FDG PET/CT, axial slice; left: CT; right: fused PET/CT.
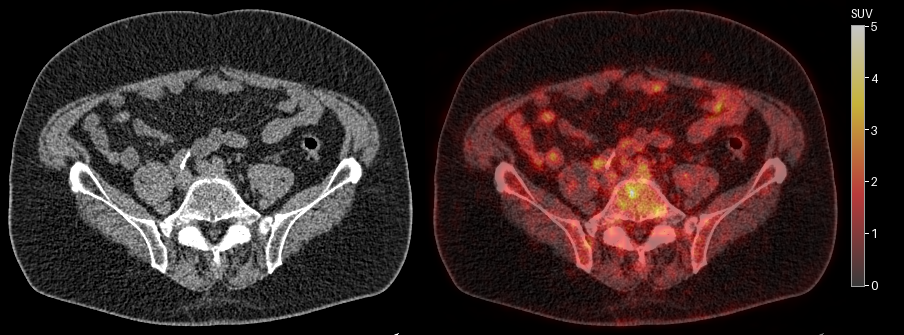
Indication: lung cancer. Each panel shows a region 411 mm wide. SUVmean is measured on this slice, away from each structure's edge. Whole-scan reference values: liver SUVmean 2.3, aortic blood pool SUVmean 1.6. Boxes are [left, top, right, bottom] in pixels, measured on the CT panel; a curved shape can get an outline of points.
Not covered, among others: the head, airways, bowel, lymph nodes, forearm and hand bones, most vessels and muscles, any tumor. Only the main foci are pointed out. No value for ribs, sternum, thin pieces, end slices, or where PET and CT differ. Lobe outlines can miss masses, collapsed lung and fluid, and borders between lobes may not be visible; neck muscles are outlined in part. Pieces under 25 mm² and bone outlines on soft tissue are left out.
Pelvis.
Outlined structures:
- Left common iliac artery: [212, 156, 226, 171]
- Right iliac artery: [169, 150, 189, 171]
- Left common iliac vein: [196, 161, 225, 177]
- Right common iliac vein: [175, 170, 191, 189]
- Left paraspinal muscles: [227, 249, 262, 284]; mean SUV 0.8
- Right paraspinal muscles: [172, 247, 212, 288]; mean SUV 0.9
- Left gluteus medius: [286, 184, 354, 252]; mean SUV 0.7
- Right gluteus medius: outline 76,195 94,199 134,228 145,242 146,254 142,257 133,254 126,246 84,220 76,209; mean SUV 0.6
- Left psoas muscle: [247, 164, 291, 200]; mean SUV 1.2
- Left iliacus muscle: outline 326,178 328,178 325,184 311,198 286,211 281,209 293,196 312,185 319,184
- Right psoas muscle: [135, 164, 172, 206]; mean SUV 1.0
- Right iliacus muscle: outline 98,176 131,196 145,208 146,214 135,214 116,203 104,191; mean SUV 0.7
- Left iliac bone: outline 350,156 360,165 360,177 357,181 347,181 292,222 280,252 282,263 272,272 267,272 266,247 275,216 311,202 327,186 340,162; mean SUV 1.5
- Right iliac bone: outline 76,161 88,165 103,191 130,215 154,222 158,238 166,249 165,272 153,268 143,235 128,220 98,198 78,189 73,191 70,168; mean SUV 1.6
- Sacrum: [258, 216, 272, 234] and [159, 221, 171, 237]
- Vertebra: [166, 179, 258, 224] and outline 230,230 245,236 246,241 233,244 226,249 219,249 217,260 215,260 213,249 221,244 229,235 and [183, 232, 205, 249]; mean SUV 2.4